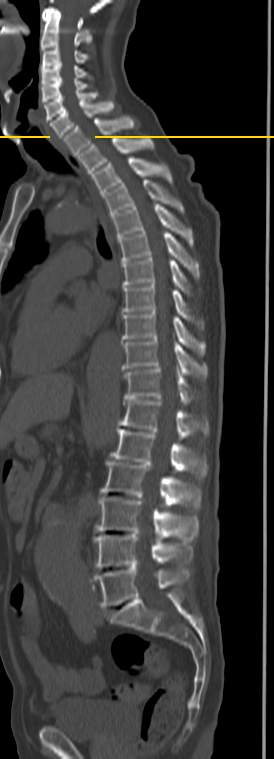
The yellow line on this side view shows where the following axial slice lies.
The line crosses the T1 vertebral body.
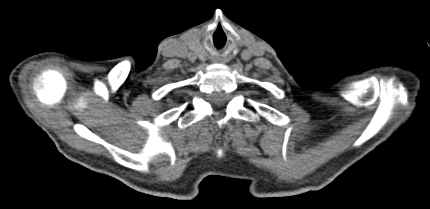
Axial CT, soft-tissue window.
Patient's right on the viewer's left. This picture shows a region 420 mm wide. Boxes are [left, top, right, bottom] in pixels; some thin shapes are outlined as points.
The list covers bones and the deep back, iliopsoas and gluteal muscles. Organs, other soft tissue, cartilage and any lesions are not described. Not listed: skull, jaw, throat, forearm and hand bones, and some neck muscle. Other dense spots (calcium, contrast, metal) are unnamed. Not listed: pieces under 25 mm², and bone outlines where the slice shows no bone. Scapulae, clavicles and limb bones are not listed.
Part of C7 at [208, 64, 227, 69]. T1 vertebra at [200, 72, 236, 92] and [192, 98, 201, 106]. The part of T2 is at [223, 98, 259, 122] and [178, 99, 208, 128]. The left 1st rib is at [257, 82, 283, 97]. The left 2nd rib is at [248, 100, 288, 124]. The right 1st rib is at [152, 75, 198, 98]. Right 2nd rib at outline 184,104 186,105 173,120 163,123 161,126 151,126 158,116. The left deep back muscles are at [226, 121, 254, 149]. Right deep back muscles at [185, 119, 214, 149].